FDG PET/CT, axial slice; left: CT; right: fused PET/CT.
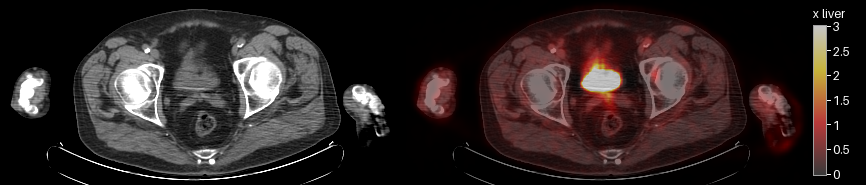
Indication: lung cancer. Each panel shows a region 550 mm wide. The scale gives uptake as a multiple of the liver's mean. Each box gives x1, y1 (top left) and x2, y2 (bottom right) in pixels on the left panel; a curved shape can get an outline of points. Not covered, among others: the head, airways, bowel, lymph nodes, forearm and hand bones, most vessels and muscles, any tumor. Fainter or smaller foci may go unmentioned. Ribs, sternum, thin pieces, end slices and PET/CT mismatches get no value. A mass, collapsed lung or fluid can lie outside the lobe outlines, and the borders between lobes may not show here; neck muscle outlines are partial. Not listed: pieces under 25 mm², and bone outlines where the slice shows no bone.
The slice passes through the pelvis.
The urinary bladder is at x1=175 y1=52 x2=218 y2=90, peak above 3 times the liver's mean, the top of the scale. The left external iliac or femoral artery is at x1=237 y1=39 x2=245 y2=46. Right external iliac or femoral artery at x1=142 y1=45 x2=149 y2=52. Left external iliac or femoral vein at x1=231 y1=45 x2=237 y2=55. Right external iliac or femoral vein at x1=150 y1=49 x2=159 y2=58. The left gluteus maximus is at x1=224 y1=102 x2=323 y2=160, mean uptake 0.2 times the liver's. Right gluteus maximus, x1=95 y1=120 x2=186 y2=163, mean uptake 0.3 times the liver's. Left gluteus medius x1=291 y1=62 x2=316 y2=105: mean uptake 0.3 times the liver's. Right gluteus medius, x1=83 y1=74 x2=108 y2=116, mean uptake 0.4 times the liver's. The left gluteus minimus is at x1=283 y1=54 x2=298 y2=95, mean uptake 0.3 times the liver's. Right gluteus minimus at outline 104,78 106,79 106,84 110,93 120,105 120,110 115,108 105,96 102,89 102,81. The left iliopsoas is at x1=240 y1=33 x2=275 y2=56, mean uptake 0.3 times the liver's. Right iliopsoas x1=117 y1=46 x2=147 y2=63: mean uptake 0.3 times the liver's. The left hip bone around the acetabulum is at x1=233 y1=57 x2=278 y2=117, mean uptake 0.3 times the liver's. Right hip bone around the acetabulum x1=125 y1=64 x2=163 y2=125: mean uptake 0.3 times the liver's. The sacrum is at x1=194 y1=149 x2=216 y2=163. Left femur x1=249 y1=61 x2=281 y2=93: mean uptake 0.1 times the liver's. The right femur is at x1=115 y1=68 x2=150 y2=104, mean uptake 0.1 times the liver's.
Increased uptake in or close to the urinary bladder lies at x1=175 y1=64 x2=214 y2=92; peak above 3 times the liver's mean, the top of the scale.